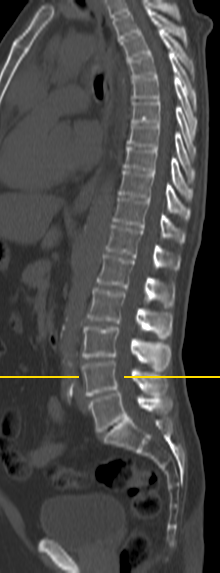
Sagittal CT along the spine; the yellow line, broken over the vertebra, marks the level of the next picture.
Level: L4.
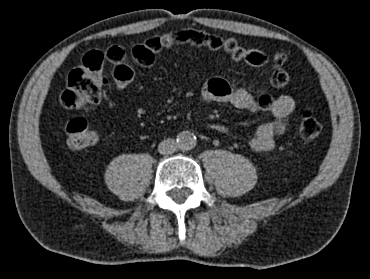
Axial CT, soft-tissue window.
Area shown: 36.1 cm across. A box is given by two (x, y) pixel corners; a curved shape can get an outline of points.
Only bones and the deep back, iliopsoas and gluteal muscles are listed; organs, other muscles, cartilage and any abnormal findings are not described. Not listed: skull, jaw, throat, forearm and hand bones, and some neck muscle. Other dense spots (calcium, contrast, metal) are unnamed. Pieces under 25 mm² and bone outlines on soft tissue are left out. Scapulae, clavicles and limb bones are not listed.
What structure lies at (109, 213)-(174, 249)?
Right deep back muscles.
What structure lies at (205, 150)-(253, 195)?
Left psoas.
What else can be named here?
Left deep back muscles: (188, 209)-(253, 253)
Right psoas: (105, 155)-(149, 199)
L4 vertebra: (148, 156)-(210, 240)